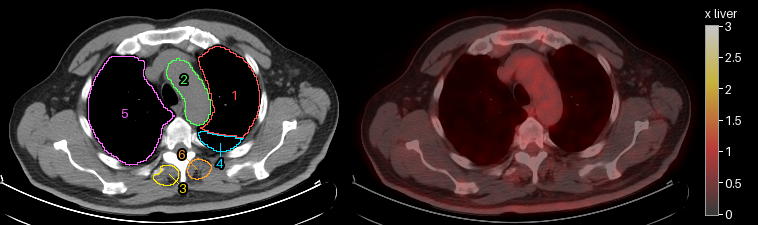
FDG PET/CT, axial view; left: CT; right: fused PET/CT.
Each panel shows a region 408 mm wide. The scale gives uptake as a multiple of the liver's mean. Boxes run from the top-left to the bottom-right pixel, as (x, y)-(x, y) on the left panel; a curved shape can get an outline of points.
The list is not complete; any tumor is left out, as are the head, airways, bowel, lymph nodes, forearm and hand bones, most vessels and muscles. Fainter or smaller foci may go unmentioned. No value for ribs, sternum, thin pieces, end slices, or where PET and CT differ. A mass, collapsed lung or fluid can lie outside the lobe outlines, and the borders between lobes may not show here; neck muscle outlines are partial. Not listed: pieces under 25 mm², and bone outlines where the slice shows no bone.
Thoracic level.
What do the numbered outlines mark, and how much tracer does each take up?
1: left upper lobe, mean uptake 0.2 times the liver's
2: aorta, mean uptake 0.7 times the liver's
3: right deep back muscles, mean uptake 0.5 times the liver's
4: left lower lobe
5: right upper lobe, mean uptake 0.3 times the liver's
6: left deep back muscles, mean uptake 0.4 times the liver's
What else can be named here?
Left scapula: outline (284, 121) (295, 121) (295, 127) (285, 133) (281, 144) (265, 159) (265, 177) (258, 178) (249, 165) (229, 174) (234, 165) (249, 161) (258, 162) (265, 157) (279, 143)
Right scapula: outline (61, 140) (66, 141) (70, 156) (76, 164) (94, 171) (107, 182) (122, 182) (125, 189) (104, 192) (102, 182) (94, 173) (76, 167) (65, 151) (54, 146)
Sternum: (139, 26)-(191, 46)
Vertebrae (parts of three levels): (168, 118)-(189, 129) and (167, 130)-(190, 149) and outline (168, 152) (179, 158) (190, 152) (194, 153) (184, 168) (183, 182) (181, 181) (180, 169) (164, 158) (164, 155) and (154, 169)-(161, 174)
Right ribs: (116, 50)-(124, 54) and (82, 80)-(90, 100) and (81, 118)-(91, 136) and (100, 154)-(119, 168)
Left ribs: (202, 35)-(218, 47) and (246, 56)-(258, 73) and (258, 94)-(266, 121) and (192, 134)-(203, 145) and (228, 143)-(250, 157)